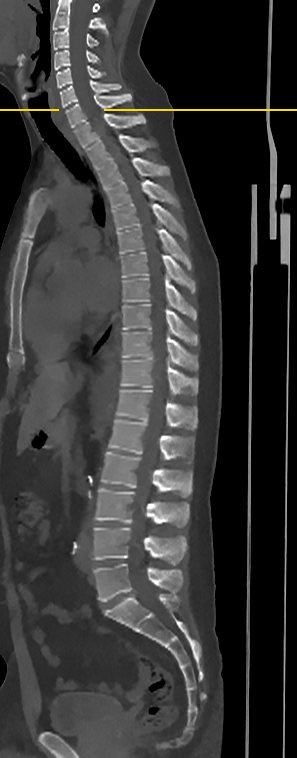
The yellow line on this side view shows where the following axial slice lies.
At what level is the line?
The slice is at C7.
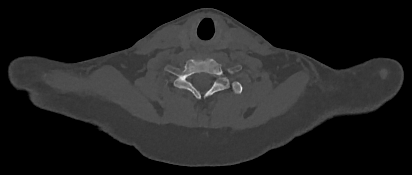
Transverse CT slice, bone window.
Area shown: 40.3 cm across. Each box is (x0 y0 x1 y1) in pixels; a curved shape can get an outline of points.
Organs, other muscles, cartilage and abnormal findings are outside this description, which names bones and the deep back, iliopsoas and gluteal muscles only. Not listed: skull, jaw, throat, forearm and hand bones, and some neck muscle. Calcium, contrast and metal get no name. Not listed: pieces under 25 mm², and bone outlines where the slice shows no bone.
| Structure | Location |
|---|---|
| C7 vertebra | (164 56 240 75) and (175 79 198 94) and (212 86 223 92) |
| part of T1 | (215 78 243 95) |
| left deep back muscles (part) | (209 96 240 126) |
| right deep back muscles (part) | (165 91 194 123) |